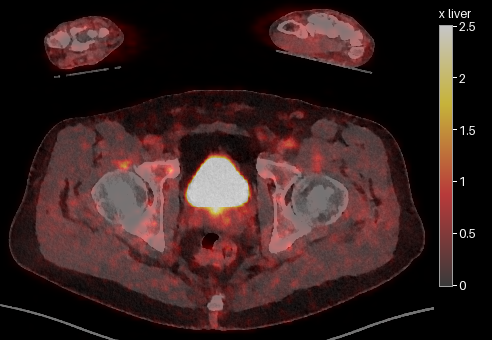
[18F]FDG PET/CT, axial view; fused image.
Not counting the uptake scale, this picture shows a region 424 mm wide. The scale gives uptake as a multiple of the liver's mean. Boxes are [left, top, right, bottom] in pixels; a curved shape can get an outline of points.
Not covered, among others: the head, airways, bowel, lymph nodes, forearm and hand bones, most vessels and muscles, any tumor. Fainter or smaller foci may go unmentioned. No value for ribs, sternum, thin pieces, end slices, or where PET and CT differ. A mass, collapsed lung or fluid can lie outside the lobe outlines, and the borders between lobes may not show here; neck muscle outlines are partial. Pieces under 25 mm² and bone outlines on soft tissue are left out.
Pelvis.
Structures:
Urinary bladder: [188, 152, 247, 208]; peak over 2.5 x liver, where the scale ends
Left femoral artery: [287, 139, 294, 147]
Right external iliac or femoral artery: [144, 136, 153, 144]
Left external iliac or femoral vein: [277, 140, 288, 153]
Right external iliac or femoral vein: [150, 137, 163, 152]
Left gluteus maximus: outline 386,227 393,230 393,244 379,263 329,276 257,306 243,307 237,303 244,285 269,268 293,261 324,245 351,241 361,234; mean uptake 0.2 times the liver's
Right gluteus maximus: outline 44,219 52,220 70,233 100,234 114,239 135,261 159,268 179,279 188,288 191,300 186,306 177,306 108,276 57,263 44,252 41,244; mean uptake 0.3 times the liver's
Right gluteus medius: [43, 148, 71, 226]; mean uptake 0.3 times the liver's
Left gluteus minimus: [351, 162, 359, 184]
Right gluteus minimus: [67, 177, 89, 219]
Left iliopsoas: [297, 136, 331, 169]; mean uptake 0.4 times the liver's
Right iliopsoas: [107, 131, 145, 161]; mean uptake 0.2 times the liver's
Left acetabulum, superior pubic ramus and ischium: [256, 156, 310, 252]; mean uptake 0.4 times the liver's
Right acetabulum, superior pubic ramus and ischium: [121, 158, 180, 252]; mean uptake 0.5 times the liver's
Coccyx or lowest sacrum: [208, 292, 224, 309]
Left femur: [291, 173, 349, 226]; mean uptake 0.1 times the liver's
Right femur: [90, 169, 146, 224]; mean uptake 0.1 times the liver's